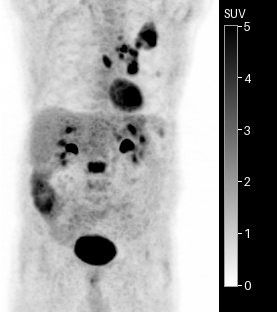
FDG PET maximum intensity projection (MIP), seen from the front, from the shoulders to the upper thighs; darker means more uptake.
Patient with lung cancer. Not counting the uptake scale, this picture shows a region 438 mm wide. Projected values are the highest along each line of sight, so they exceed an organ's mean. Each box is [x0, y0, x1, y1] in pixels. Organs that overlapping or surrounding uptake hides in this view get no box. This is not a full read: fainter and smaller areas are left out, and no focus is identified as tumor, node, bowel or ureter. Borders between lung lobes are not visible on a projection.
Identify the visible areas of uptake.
[{"structure": "heart", "location": "[86, 67, 147, 117]", "uptake": "peak over SUV 5, where the scale ends"}, {"structure": "liver", "location": "[27, 107, 131, 173]", "uptake": "projected value about SUV 2.1"}, {"structure": "spleen", "location": "[129, 113, 166, 147]", "uptake": "projected value about SUV 1.5"}, {"structure": "left kidney", "location": "[116, 121, 155, 176]", "uptake": "peak over SUV 5, where the scale ends"}, {"structure": "right kidney", "location": "[44, 118, 82, 174]", "uptake": "peak over SUV 5, where the scale ends"}, {"structure": "urinary bladder", "location": "[72, 233, 117, 267]", "uptake": "peak over SUV 5, where the scale ends"}]
Increased uptake in the chest, left of the midline covers [113, 22, 158, 75] (peak over SUV 5, where the scale ends). There is a focus of increased uptake in the chest, near the midline (peak over SUV 5, where the scale ends), at [101, 53, 113, 69]. Focal uptake over the spine, at [87, 161, 105, 173]: peak over SUV 5, where the scale ends.
Further areas of uptake project over the abdomen or pelvis at [35, 196, 52, 213] and [36, 179, 43, 191]; brightest of these: peak over SUV 5, where the scale ends.